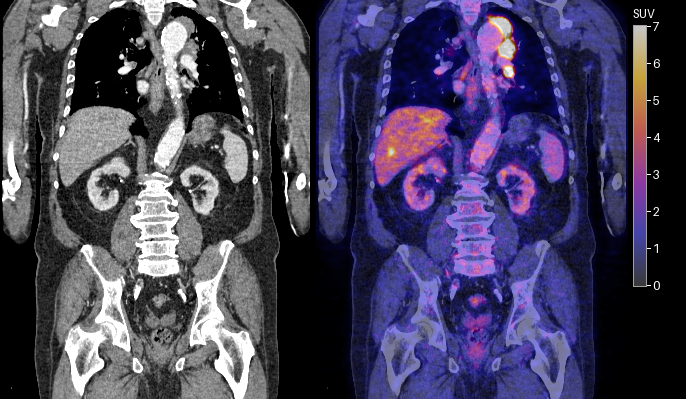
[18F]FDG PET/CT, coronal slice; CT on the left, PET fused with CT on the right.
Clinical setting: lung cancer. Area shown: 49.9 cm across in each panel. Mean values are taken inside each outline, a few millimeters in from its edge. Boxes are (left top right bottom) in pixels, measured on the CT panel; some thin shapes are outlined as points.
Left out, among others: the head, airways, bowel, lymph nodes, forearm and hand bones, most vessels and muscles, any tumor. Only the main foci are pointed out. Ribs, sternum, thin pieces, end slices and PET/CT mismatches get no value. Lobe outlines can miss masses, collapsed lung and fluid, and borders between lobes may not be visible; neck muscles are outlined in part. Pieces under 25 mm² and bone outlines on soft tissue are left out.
The plane lies in the back part of the trunk.
| Structure | Location | Uptake |
|---|---|---|
| right adrenal gland | (124 136 134 145) | - |
| left kidney | (180 165 217 214) | SUVmean 3.2, similar to the liver |
| right kidney | (87 156 129 210) | SUVmean 3.0, below the liver |
| liver | (59 106 134 185) | SUVmean 3.7 |
| left lower lobe | (186 73 242 123) and (186 128 189 130) | SUVmean 0.8, well below the liver |
| right lower lobe | (71 74 146 136) | SUVmean 0.8, well below the liver |
| right middle lobe | (76 68 119 75) | - |
| left upper lobe | outline 173,8 190,8 217,29 226,49 232,77 213,72 200,72 196,61 202,52 201,41 197,35 198,26 189,15 171,12 | SUVmean 0.8, well below the liver |
| right upper lobe | (76 8 140 69) | SUVmean 0.7, well below the liver |
| spleen | (221 126 246 182) | SUVmean 2.5, below the liver |
| stomach | (188 115 213 143) | SUVmean 1.3, well below the liver |
| aorta | (155 21 187 167) | SUVmean 2.7, below the liver |
| pulmonary artery | (179 53 190 63) and (122 66 130 70) | - |
| left gluteus medius | (226 250 259 324) | SUVmean 1.2 |
| right gluteus medius | (55 252 89 334) | SUVmean 1.1 |
| left gluteus minimus | outline 221,282 224,284 223,300 234,316 235,326 232,326 224,316 216,298 216,290 | SUVmean 1.1 |
| right gluteus minimus | outline 96,283 102,293 101,305 93,320 79,326 77,323 90,310 94,284 | SUVmean 1.0 |
| left psoas | (175 193 199 257) | SUVmean 1.1 |
| left iliacus | (197 250 219 279) | SUVmean 1.3 |
| right iliopsoas | (94 199 137 279) | SUVmean 1.3 |
| left ilium and acetabulum | outline 225,240 231,241 232,247 229,250 229,256 215,289 215,305 222,314 223,319 220,322 204,324 201,327 201,333 205,338 204,343 190,345 191,326 197,310 197,302 199,301 197,299 196,284 197,282 208,280 218,271 222,262 219,250 | SUVmean 1.4 |
| left inferior pubic (ischiopubic) ramus and ischium | (175 357 184 370) | - |
| right ilium and acetabulum | outline 87,244 93,253 93,262 105,277 112,281 118,278 120,281 119,305 121,315 125,321 126,331 128,332 128,350 112,343 112,328 109,325 100,324 96,319 102,307 103,287 80,250 83,245 | SUVmean 1.3 |
| right inferior pubic (ischiopubic) ramus and ischium | (133 357 142 372) | - |
| sacrum | (138 259 178 275) | SUVmean 2.4 |
| left femur | (201 319 253 398) | SUVmean 0.9 |
| right femur | (65 322 114 394) | SUVmean 0.8 |
| left humerus | (296 172 304 188) | SUVmean 0.5 |
| right humerus | (7 139 19 193) | SUVmean 0.7 |
| left scapula | outline 219,0 233,3 240,0 250,0 245,12 248,18 254,19 254,26 244,27 244,16 241,9 | SUVmean 1.0 |
| right scapula | outline 81,0 82,2 75,7 65,8 57,18 55,26 49,26 42,22 41,16 48,14 54,3 65,8 | SUVmean 1.3 |
| vertebrae (parts of six levels) | (144 0 163 11) and (147 13 160 23) and (140 180 168 195) and (131 201 171 217) and (130 216 177 239) and (136 240 177 256) | SUVmean 2.2 |
| right ribs | (136 0 142 3) and (110 1 123 7) and (88 17 96 22) and (77 34 81 38) and (70 48 76 54) and (68 60 74 67) and (66 74 73 82) and (65 88 72 97) and (63 106 68 116) and (59 126 64 136) and (53 153 57 159) and (54 181 57 187) | - |
| left ribs | (166 0 173 1) and (177 0 195 7) and (206 17 215 22) and (221 31 227 37) and (228 47 234 52) and (232 58 237 65) and (235 73 241 80) and (238 88 243 97) and (243 106 248 115) and (247 124 252 133) and (253 150 257 158) and (253 176 256 183) | - |
An area of increased uptake lies in the chest, left of the midline, next to the left upper lobe and the aorta, covering (172 16 199 58); peak above SUV 7, the top of the scale. Focal uptake in the chest, left of the midline, next to the left upper lobe, at (187 66 197 77): peak above SUV 7, the top of the scale.